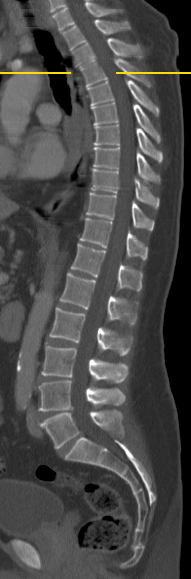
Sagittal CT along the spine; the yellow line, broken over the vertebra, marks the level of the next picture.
Level: T4.
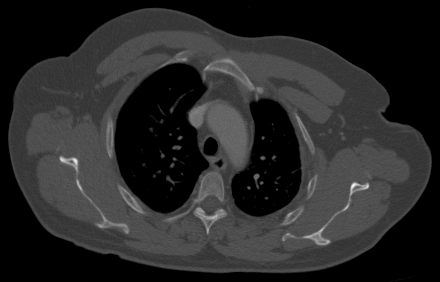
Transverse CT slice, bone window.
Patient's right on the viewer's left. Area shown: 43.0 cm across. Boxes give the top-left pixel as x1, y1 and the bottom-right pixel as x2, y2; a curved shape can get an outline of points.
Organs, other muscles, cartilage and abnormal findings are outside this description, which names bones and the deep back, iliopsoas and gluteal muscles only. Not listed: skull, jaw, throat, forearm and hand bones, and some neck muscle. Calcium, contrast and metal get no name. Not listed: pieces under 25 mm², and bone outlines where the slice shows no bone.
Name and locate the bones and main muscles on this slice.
Labeled structures:
- T4: x1=198 y1=171 x2=223 y2=200 and x1=194 y1=210 x2=226 y2=232
- Left rib 2: x1=297 y1=116 x2=314 y2=153
- Left rib 3: x1=307 y1=176 x2=316 y2=198
- Left rib 4: x1=280 y1=208 x2=302 y2=224
- Right rib 2: x1=157 y1=53 x2=183 y2=69
- Right rib 3: x1=107 y1=122 x2=113 y2=158
- Right rib 4: x1=120 y1=187 x2=146 y2=213
- Right rib 5: x1=168 y1=214 x2=183 y2=221
- Sternum: outline 223,57 229,57 237,64 253,89 246,88 229,74 204,71 213,61
- Left scapula: outline 354,181 367,182 368,187 355,192 348,207 323,230 323,235 330,240 328,243 317,244 307,238 283,239 287,232 295,236 299,234 300,237 321,227 344,207
- Right scapula: outline 62,155 77,156 84,192 110,221 125,223 128,228 126,232 117,226 98,225 100,214 79,189 75,170 60,160
- Left paraspinal muscles: x1=212 y1=219 x2=243 y2=243
- Right paraspinal muscles: x1=174 y1=219 x2=203 y2=243